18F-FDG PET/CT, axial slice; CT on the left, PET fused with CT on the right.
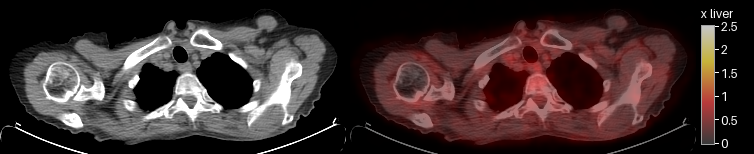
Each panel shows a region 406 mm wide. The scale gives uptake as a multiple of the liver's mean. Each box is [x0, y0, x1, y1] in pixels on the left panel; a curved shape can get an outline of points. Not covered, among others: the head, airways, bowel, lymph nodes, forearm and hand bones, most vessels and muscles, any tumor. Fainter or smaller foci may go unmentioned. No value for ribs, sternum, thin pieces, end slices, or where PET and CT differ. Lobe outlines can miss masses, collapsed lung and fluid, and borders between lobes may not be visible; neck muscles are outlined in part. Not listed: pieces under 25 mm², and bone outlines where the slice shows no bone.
The slice passes through the thoracic inlet.
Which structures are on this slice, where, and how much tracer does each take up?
| Structure | Location | Uptake |
|---|---|---|
| left upper lobe | [197, 53, 252, 107] | mean uptake 0.2 times the liver's |
| right upper lobe | [135, 64, 175, 109] | mean uptake 0.3 times the liver's |
| left thyroid lobe | [179, 41, 192, 52] | - |
| left deep back muscles | [198, 112, 220, 127] | mean uptake 0.4 times the liver's |
| right deep back muscles | [165, 112, 188, 128] | mean uptake 0.4 times the liver's |
| left clavicle | [191, 31, 222, 49] | mean uptake 0.2 times the liver's |
| right clavicle | outline 157,39 168,40 169,43 148,54 129,69 124,68 131,54 | - |
| right humerus | [44, 63, 79, 102] | mean uptake 0.2 times the liver's |
| left scapula | outline 290,60 301,66 300,75 290,83 287,111 291,119 283,122 283,108 278,103 271,103 251,120 275,90 285,65 | mean uptake 0.4 times the liver's |
| right scapula | [72, 80, 104, 100] and [62, 113, 81, 126] | mean uptake 0.3 times the liver's |
| vertebrae (parts of two levels) | [176, 74, 202, 94] and outline 196,93 216,111 202,110 195,117 184,110 179,110 169,117 165,115 178,99 181,99 190,110 193,109 197,103 and [188, 113, 194, 120] | mean uptake 0.8 times the liver's |
| right ribs | [129, 74, 139, 87] and [146, 100, 174, 118] and [126, 101, 135, 110] | - |
| left ribs | [230, 53, 246, 67] and [253, 80, 259, 91] and [204, 90, 208, 98] and [240, 101, 256, 111] | - |